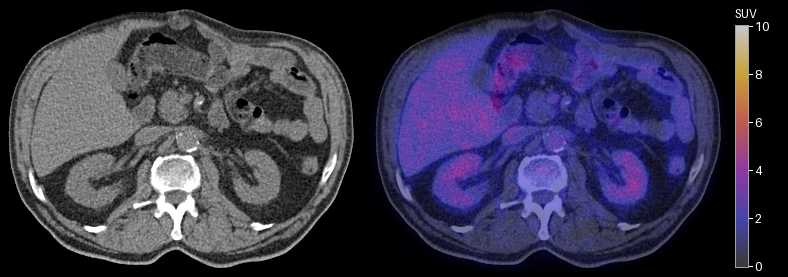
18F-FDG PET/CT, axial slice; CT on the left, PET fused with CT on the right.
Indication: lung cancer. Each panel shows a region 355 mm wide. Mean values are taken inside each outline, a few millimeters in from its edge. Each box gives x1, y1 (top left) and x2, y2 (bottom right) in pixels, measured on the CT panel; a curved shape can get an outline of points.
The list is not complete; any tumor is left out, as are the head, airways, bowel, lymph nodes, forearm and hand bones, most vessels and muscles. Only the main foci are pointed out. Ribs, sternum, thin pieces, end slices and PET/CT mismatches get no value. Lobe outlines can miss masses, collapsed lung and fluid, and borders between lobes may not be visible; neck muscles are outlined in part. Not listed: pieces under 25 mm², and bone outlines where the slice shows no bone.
Abdominal level.
| Structure | Location | Uptake |
|---|---|---|
| gallbladder | x1=106 y1=61 x2=127 y2=89 | SUVmean 1.4, below the liver |
| left kidney | x1=234 y1=150 x2=279 y2=203 | SUVmean 3.1, similar to the liver |
| right kidney | x1=65 y1=153 x2=118 y2=206 | SUVmean 2.9, similar to the liver |
| liver | x1=31 y1=30 x2=138 y2=175 | SUVmean 2.7 |
| pancreas | x1=159 y1=89 x2=187 y2=122 | SUVmean 1.8, below the liver |
| aorta | x1=176 y1=130 x2=198 y2=151 | SUVmean 2.5, similar to the liver |
| inferior vena cava | x1=136 y1=126 x2=161 y2=143 | SUVmean 2.5, similar to the liver |
| left deep back muscles | x1=183 y1=207 x2=248 y2=249 | SUVmean 0.8 |
| right deep back muscles | x1=103 y1=210 x2=170 y2=248 | SUVmean 0.9 |
| left psoas | x1=200 y1=160 x2=219 y2=195 | SUVmean 1.3 |
| right psoas | x1=137 y1=164 x2=148 y2=197 | - |
| vertebrae (parts of two levels) | x1=151 y1=155 x2=199 y2=217 and x1=186 y1=195 x2=196 y2=215 and x1=134 y1=201 x2=150 y2=208 and x1=165 y1=203 x2=187 y2=239 | SUVmean 2.2 |
| right ribs | x1=29 y1=170 x2=44 y2=199 and x1=85 y1=226 x2=104 y2=231 | - |
| left ribs | x1=322 y1=153 x2=336 y2=182 and x1=252 y1=223 x2=272 y2=229 | - |
On PET there is increased uptake at x1=265 y1=182 x2=269 y2=189, in or next to the left kidney (peak SUV 4.5 in this picture).